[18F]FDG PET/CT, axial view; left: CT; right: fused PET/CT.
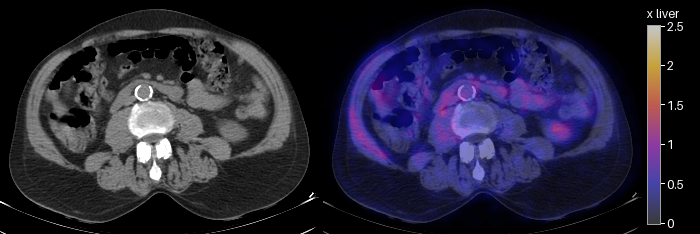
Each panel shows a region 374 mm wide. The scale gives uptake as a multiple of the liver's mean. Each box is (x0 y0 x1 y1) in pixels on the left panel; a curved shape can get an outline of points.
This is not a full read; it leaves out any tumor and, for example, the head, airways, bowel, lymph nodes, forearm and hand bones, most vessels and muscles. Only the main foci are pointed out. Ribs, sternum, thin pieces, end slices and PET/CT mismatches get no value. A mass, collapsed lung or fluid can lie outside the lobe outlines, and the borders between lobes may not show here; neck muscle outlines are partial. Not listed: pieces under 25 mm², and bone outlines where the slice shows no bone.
Abdominal level.
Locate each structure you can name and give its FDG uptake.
| Structure | Location | Uptake |
|---|---|---|
| left kidney | (219 123 247 141) | - |
| aorta | (135 84 152 99) | mean uptake 0.7 times the liver's |
| inferior vena cava | (123 96 134 104) | - |
| left deep back muscles | (163 148 214 190) | mean uptake 0.3 times the liver's |
| right deep back muscles | (99 160 149 193) | mean uptake 0.4 times the liver's |
| left psoas | (175 110 201 138) | mean uptake 0.4 times the liver's |
| right psoas | (106 111 128 149) | mean uptake 0.7 times the liver's |
| vertebrae (parts of two levels) | outline 138,108 134,113 134,122 139,126 146,125 162,128 164,132 151,131 140,137 133,133 130,124 134,115 133,111 and (161 139 171 157) and (137 142 143 161) and (157 145 165 157) and (143 146 150 160) and (150 163 160 178) | - |